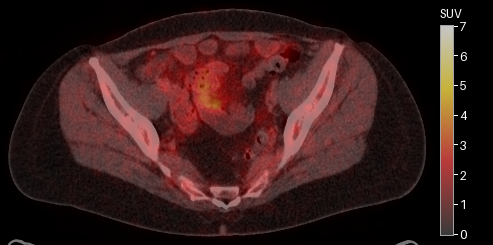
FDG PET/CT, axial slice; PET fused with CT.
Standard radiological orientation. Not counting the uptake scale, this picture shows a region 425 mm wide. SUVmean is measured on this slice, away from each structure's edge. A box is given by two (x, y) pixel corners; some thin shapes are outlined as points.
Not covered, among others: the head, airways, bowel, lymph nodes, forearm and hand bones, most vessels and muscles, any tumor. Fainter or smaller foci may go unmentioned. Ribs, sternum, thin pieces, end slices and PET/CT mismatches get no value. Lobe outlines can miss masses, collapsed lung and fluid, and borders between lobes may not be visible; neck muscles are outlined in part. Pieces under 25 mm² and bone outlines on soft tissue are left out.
The slice passes through the pelvis.
Structures:
- Left iliac artery: (271, 79)-(277, 87)
- Right iliac artery: (157, 78)-(165, 84)
- Left iliac vein: (268, 90)-(276, 103)
- Right iliac vein: (163, 82)-(171, 98)
- Left gluteus maximus: outline (354, 139) (362, 141) (364, 151) (353, 163) (309, 178) (274, 197) (266, 195) (269, 185) (288, 175) (306, 159) (330, 152); SUVmean 0.7
- Right gluteus maximus: outline (74, 144) (105, 148) (137, 162) (179, 188) (187, 196) (188, 203) (174, 203) (145, 187) (81, 163) (72, 155) (71, 145); SUVmean 0.7
- Left gluteus medius: outline (355, 59) (367, 65) (373, 78) (374, 98) (367, 124) (353, 134) (306, 151) (318, 128) (351, 95) (355, 84); SUVmean 0.9
- Right gluteus medius: outline (69, 76) (79, 82) (80, 100) (86, 111) (125, 139) (136, 150) (137, 157) (108, 144) (67, 137) (61, 124) (60, 99) (61, 85); SUVmean 0.9
- Left gluteus minimus: outline (346, 55) (354, 58) (353, 78) (347, 94) (333, 114) (315, 124) (315, 118) (334, 92) (338, 61); SUVmean 1.0
- Right gluteus minimus: outline (83, 68) (90, 70) (103, 104) (128, 135) (106, 123) (87, 106) (81, 91); SUVmean 0.8
- Left iliopsoas: (272, 48)-(330, 109); SUVmean 0.9
- Right iliopsoas: (104, 62)-(165, 117); SUVmean 0.8
- Left ilium: outline (335, 44) (342, 45) (342, 49) (337, 58) (330, 97) (311, 121) (302, 143) (280, 166) (286, 122) (312, 91) (334, 52); SUVmean 1.5
- Right ilium: outline (91, 58) (97, 59) (119, 94) (153, 125) (157, 136) (156, 158) (149, 157) (141, 149) (107, 107) (97, 72) (89, 63) and (160, 164)-(168, 174); SUVmean 1.5
- Sacrum: outline (264, 172) (267, 172) (267, 183) (259, 195) (241, 197) (228, 208) (207, 198) (192, 200) (181, 187) (180, 180) (183, 176) (193, 182) (194, 187) (206, 196) (211, 195) (211, 187) (237, 187) (237, 194) (242, 196); SUVmean 1.3